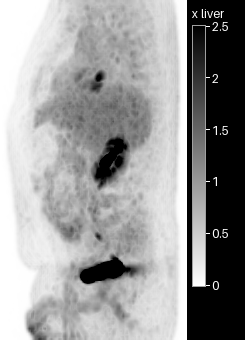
FDG PET of the trunk, maximum intensity projection, lateral view, front of the body on the left, from the shoulders to the upper thighs; darker means more uptake.
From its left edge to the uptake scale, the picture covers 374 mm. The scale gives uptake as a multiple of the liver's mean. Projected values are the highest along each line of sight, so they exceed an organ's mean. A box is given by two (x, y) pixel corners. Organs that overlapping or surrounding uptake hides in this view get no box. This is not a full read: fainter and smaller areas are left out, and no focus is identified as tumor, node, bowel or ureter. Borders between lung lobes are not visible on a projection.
[{"structure": "liver", "location": "(34, 80)-(154, 168)", "uptake": "projected value about 1.2 x the liver's mean"}, {"structure": "urinary bladder", "location": "(74, 259)-(129, 285)", "uptake": "peak above 2.5 times the liver's mean, the top of the scale"}, {"structure": "kidney region", "location": "(88, 132)-(133, 193)", "uptake": "peak above 2.5 times the liver's mean, the top of the scale"}]
There is a focus of increased uptake at the level of the chest (peak above 2.5 times the liver's mean, the top of the scale), at (94, 70)-(104, 82).
There is also increased uptake at (128, 267)-(135, 275) on this projection (peak above 2.5 times the liver's mean, the top of the scale).